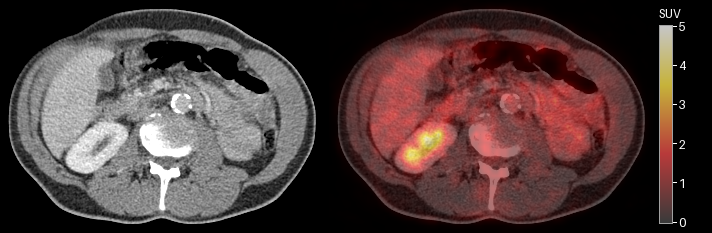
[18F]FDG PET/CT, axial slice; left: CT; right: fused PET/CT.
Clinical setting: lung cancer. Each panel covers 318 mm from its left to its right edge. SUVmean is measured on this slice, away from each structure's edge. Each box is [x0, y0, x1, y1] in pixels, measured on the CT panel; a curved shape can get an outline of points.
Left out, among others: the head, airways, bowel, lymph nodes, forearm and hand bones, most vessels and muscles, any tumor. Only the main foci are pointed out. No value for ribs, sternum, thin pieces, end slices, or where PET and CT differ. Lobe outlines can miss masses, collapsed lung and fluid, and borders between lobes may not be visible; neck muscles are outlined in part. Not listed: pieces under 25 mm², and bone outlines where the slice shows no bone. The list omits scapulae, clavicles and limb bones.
The slice passes through the abdomen.
On this slice:
- Gallbladder: [99, 64, 113, 89]; SUVmean about 0.8
- Right kidney: [66, 121, 127, 172]; SUVmean about 2.3
- Liver: [42, 49, 113, 157]; SUVmean about 1.3
- Aorta: [171, 93, 191, 112]; SUVmean about 1.3
- Inferior vena cava: [131, 106, 150, 118]
- Left deep back muscles: [168, 176, 235, 214]; SUVmean about 0.5
- Right deep back muscles: [91, 175, 158, 212]; SUVmean about 0.5
- Left psoas: [196, 127, 221, 166]; SUVmean about 0.7
- Right psoas: [114, 133, 138, 163]; SUVmean about 0.6
- Vertebra: [140, 126, 188, 156] and outline 150,163 156,164 164,171 170,169 179,171 179,176 170,177 166,183 162,200 163,209 160,208 161,180 156,173 150,173
On PET there is increased uptake at [95, 137, 103, 145], in or next to the right kidney (peak SUV 4.5 in this picture).